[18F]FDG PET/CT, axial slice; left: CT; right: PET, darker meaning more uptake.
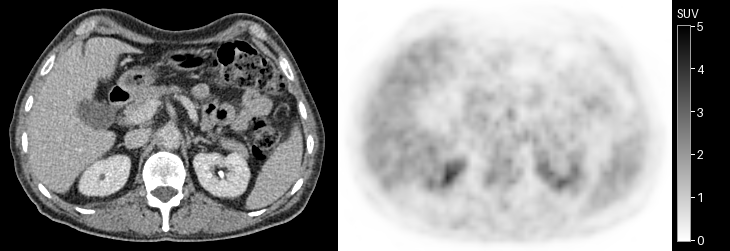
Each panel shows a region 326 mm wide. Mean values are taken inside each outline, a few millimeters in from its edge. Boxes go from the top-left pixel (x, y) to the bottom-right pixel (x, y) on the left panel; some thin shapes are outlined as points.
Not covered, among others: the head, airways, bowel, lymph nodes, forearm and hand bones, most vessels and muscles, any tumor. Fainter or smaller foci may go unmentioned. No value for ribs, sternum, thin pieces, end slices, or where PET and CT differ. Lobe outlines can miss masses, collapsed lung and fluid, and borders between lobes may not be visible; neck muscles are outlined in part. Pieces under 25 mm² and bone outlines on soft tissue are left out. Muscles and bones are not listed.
The slice passes through the abdomen.
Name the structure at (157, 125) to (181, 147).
Aorta, mean SUV 1.1, below the liver.
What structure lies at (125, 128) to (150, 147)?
IVC, mean SUV 1.0, below the liver.
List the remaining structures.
Right kidney: (79, 154) to (130, 195); mean SUV 2.3, above the liver
Spleen: (247, 127) to (303, 209); mean SUV 1.5, similar to the liver
Portal or splenic vein: (125, 99) to (159, 123) and (174, 96) to (196, 121); mean SUV 1.2, below the liver
Liver: (28, 37) to (136, 192); mean SUV 1.6
Stomach with its contents: (117, 67) to (156, 95) and (167, 50) to (207, 69); mean SUV 0.7, below the liver
Left adrenal: (193, 136) to (210, 143)
Left kidney: (193, 153) to (250, 196); mean SUV 2.0, above the liver
Gallbladder: (76, 99) to (109, 127); mean SUV 0.6, well below the liver
Pancreas: outline (148, 85) (176, 87) (178, 90) (151, 98) (127, 115) (127, 108) (133, 103) (134, 96) and (220, 137) to (247, 156); mean SUV 1.2, below the liver